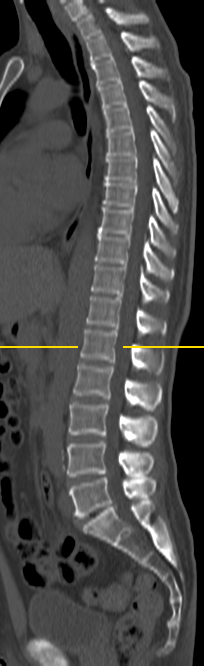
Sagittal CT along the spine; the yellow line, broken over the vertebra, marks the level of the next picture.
The slice is at L1.
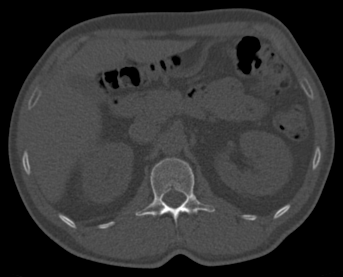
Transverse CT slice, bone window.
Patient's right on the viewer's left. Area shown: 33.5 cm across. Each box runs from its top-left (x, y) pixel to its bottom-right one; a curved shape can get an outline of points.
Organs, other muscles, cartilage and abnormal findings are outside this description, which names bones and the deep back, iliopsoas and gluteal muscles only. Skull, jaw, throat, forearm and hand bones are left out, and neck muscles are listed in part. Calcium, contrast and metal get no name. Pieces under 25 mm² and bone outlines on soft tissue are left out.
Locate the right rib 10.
At (23, 151) to (30, 173).
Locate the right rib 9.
At (29, 88) to (40, 107).
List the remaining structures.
Right rib 12: (98, 222) to (113, 227)
Left rib 11: (274, 205) to (290, 218)
L1: (135, 157) to (214, 223)
Right rib 11: (58, 214) to (74, 227)
Left rib 10: (312, 147) to (319, 167)
Left rib 12: (243, 214) to (256, 219)
Right psoas muscle: (137, 180) to (147, 201)
Left paraspinal muscles: (181, 211) to (262, 249)
Left psoas muscle: (198, 176) to (208, 193)
Left rib 9: (300, 79) to (313, 96)
Right paraspinal muscles: (86, 217) to (173, 252)